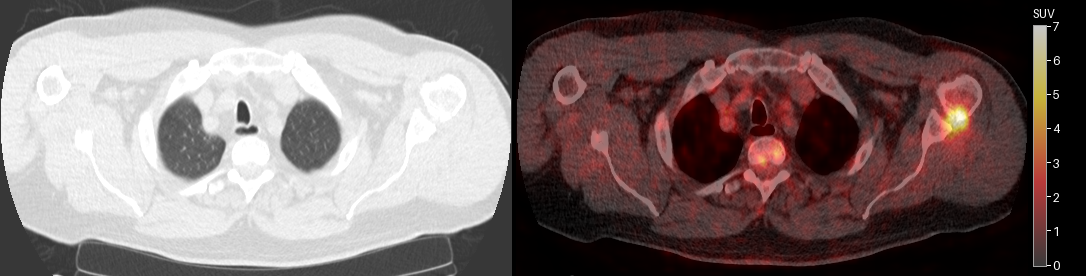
[18F]FDG PET/CT, transverse slice (lung window); left: CT; right: fused PET/CT.
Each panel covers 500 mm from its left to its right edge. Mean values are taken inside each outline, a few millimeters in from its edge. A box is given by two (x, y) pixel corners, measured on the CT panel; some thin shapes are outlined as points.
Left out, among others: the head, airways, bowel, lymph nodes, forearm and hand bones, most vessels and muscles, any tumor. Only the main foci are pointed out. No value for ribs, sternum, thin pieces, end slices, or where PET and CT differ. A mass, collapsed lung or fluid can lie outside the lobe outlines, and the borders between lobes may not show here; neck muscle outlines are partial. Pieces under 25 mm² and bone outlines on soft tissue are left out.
The slice passes through the thoracic inlet.
Outlined structures:
- Left upper lobe: (281, 98)-(340, 172); SUVmean about 0.5
- Right upper lobe: (158, 96)-(225, 179); SUVmean about 0.6
- Left deep back muscles: (255, 183)-(293, 215); SUVmean about 0.9
- Right deep back muscles: (204, 185)-(243, 215); SUVmean about 0.9
- Left humerus: (420, 75)-(465, 121); SUVmean about 1.5 outside the focus
- Right humerus: (37, 65)-(70, 104); SUVmean about 0.9
- Left scapula: outline (416, 110) (422, 111) (435, 129) (424, 141) (412, 147) (400, 175) (380, 191) (365, 195) (347, 217) (352, 205) (370, 188) (382, 186) (401, 168) (406, 154) (407, 130); SUVmean about 1.4
- Right scapula: outline (77, 130) (90, 132) (91, 151) (100, 175) (123, 195) (131, 198) (141, 214) (101, 182) (91, 160) (75, 142); SUVmean about 1.3
- Sternum: (211, 48)-(286, 75)
- Vertebrae (parts of two levels): (232, 137)-(268, 164) and (228, 169)-(237, 175) and outline (268, 171) (273, 173) (273, 176) (261, 182) (250, 199) (246, 196) (244, 189) (229, 178) (229, 176) (239, 176) (248, 182) and (209, 182)-(222, 192); SUVmean about 2.4
- Right ribs: (164, 60)-(215, 105) and (140, 114)-(156, 167) and (183, 172)-(219, 193)
- Left ribs: outline (289, 53) (300, 55) (313, 69) (333, 97) (340, 118) (295, 78) (290, 61) (287, 62) and outline (354, 140) (356, 145) (350, 161) (339, 172) (331, 175) (338, 165) (341, 151)
Focal uptake at the edge of the left humerus, at (429, 106)-(453, 138): peak SUV 6.7 in this picture.